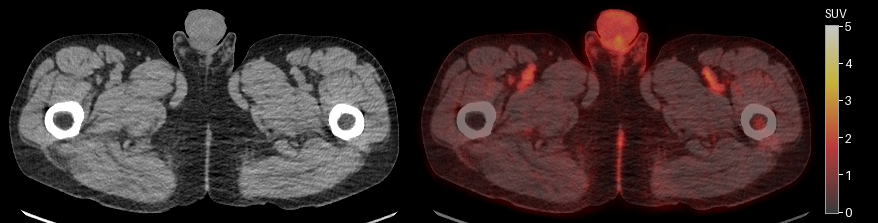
FDG PET/CT, axial view; left: CT; right: fused PET/CT.
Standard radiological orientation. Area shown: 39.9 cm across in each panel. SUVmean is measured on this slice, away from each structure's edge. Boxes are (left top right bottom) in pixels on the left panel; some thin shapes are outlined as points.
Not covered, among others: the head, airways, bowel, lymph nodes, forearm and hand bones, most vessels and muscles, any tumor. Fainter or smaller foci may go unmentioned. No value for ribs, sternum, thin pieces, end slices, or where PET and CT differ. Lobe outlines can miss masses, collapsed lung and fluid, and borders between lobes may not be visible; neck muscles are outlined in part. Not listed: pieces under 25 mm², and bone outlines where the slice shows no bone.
Level of the upper thighs, below the pelvic bones.
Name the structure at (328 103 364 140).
Left femur, SUVmean about 0.5.
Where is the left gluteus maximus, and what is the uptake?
At (247 144 357 194); SUVmean about 0.4.
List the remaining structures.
Right gluteus maximus: (59 142 170 198); SUVmean about 0.5
Right femur: (44 101 83 138); SUVmean about 0.3